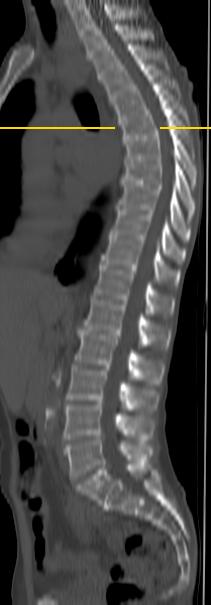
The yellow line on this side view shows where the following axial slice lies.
Level: T6.
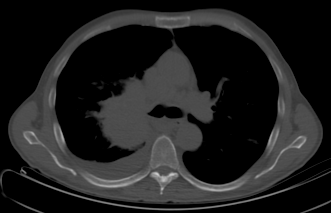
Transverse CT slice, bone window.
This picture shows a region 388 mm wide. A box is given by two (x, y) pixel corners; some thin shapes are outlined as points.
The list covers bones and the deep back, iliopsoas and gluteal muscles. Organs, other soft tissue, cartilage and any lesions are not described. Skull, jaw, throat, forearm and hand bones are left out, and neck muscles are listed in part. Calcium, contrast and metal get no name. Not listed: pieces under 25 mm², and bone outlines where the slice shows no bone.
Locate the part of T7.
At (167, 173)-(175, 176) and (152, 172)-(160, 176).
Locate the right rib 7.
Outline (147, 166) (150, 168) (148, 174) (126, 186) (95, 185) (83, 176) (83, 173) (87, 173) (102, 180) (117, 180) (140, 172).
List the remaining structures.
Left rib 5: (278, 98)-(283, 115)
Left paraspinal muscles: (166, 181)-(194, 196)
Sternum: (156, 16)-(189, 27)
Left rib 7: outline (178, 166) (195, 179) (216, 186) (226, 185) (244, 176) (248, 177) (233, 189) (204, 190) (182, 176) (177, 169)
T6: (150, 136)-(177, 168) and (150, 173)-(177, 190)
Right rib 3: (84, 29)-(101, 39)
Right rib 6: (53, 124)-(64, 151)
Right rib 5: (49, 89)-(54, 106)
Right paraspinal muscles: (134, 179)-(157, 194)
Left scapula: outline (299, 136) (305, 137) (305, 141) (300, 147) (290, 147) (284, 150) (271, 169) (255, 177) (271, 166) (279, 153)
Left rib 4: (270, 59)-(281, 81)
Left rib 6: (267, 128)-(278, 154)
Right scapula: outline (24, 131) (33, 132) (62, 165) (71, 168) (76, 173) (74, 174) (68, 169) (59, 166) (48, 150) (41, 144) (29, 143) (24, 136)
Right rib 4: (54, 56)-(67, 75)